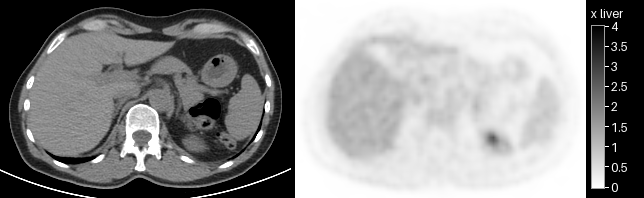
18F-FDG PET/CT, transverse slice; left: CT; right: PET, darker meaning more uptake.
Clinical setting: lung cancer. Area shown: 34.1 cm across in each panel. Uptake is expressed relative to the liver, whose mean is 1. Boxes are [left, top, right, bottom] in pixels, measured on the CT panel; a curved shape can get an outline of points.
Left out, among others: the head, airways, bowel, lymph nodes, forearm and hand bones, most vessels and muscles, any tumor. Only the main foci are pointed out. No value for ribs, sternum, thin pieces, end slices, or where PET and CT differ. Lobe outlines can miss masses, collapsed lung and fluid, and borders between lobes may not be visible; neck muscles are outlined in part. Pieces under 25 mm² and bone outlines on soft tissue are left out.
The slice passes through the abdomen.
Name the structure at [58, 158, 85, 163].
Lower lobe of the right lung.
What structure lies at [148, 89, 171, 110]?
Aorta, about 0.7 x liver.
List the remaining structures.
Liver: [30, 33, 172, 155]; mean uptake on this slice 1.0 times the whole liver's mean
Left ribs: [248, 41, 258, 54] and [265, 76, 270, 86] and [265, 102, 269, 112] and [255, 131, 262, 141] and [181, 156, 192, 162] and [220, 162, 231, 167]
Left kidney: [184, 135, 206, 151]
Pancreas: [152, 56, 199, 102]; about 0.6 x liver
IVC: [113, 84, 139, 99]; about 0.8 x liver
Vertebrae (parts of two levels): [121, 104, 160, 158] and [128, 147, 153, 170]; about 0.8 x liver
Right ribs: [47, 34, 62, 53] and [27, 77, 33, 88] and [24, 100, 28, 110] and [27, 130, 33, 141] and [92, 155, 103, 162] and [54, 161, 67, 167]
Right adrenal: [113, 98, 125, 116]
Right paraspinal muscles: [80, 154, 133, 178]; about 0.4 x liver
Left paraspinal muscles: [147, 153, 204, 179]; about 0.3 x liver
Portal or splenic vein: [102, 70, 134, 79]
Spleen: [225, 74, 263, 139]; about 0.7 x liver
Left adrenal: [177, 102, 180, 114]
Stomach with its contents: [202, 55, 236, 86]; about 0.6 x liver
On PET there is increased uptake at [194, 135, 201, 143], in or next to the left kidney (up to 2.6 x liver).